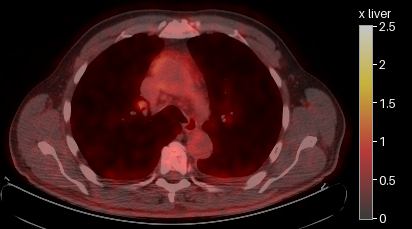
FDG PET/CT, axial slice; PET fused with CT.
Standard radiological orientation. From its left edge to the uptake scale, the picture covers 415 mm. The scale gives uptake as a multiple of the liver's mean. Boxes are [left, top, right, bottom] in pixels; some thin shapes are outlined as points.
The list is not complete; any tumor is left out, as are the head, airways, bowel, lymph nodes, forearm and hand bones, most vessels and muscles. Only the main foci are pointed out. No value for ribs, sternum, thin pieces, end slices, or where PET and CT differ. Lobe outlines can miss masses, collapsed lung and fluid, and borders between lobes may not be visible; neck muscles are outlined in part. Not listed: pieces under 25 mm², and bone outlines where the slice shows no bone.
Chest.
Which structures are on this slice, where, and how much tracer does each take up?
Anatomy and uptake:
- Left lower lobe: [198, 137, 266, 175]; mean uptake 0.3 times the liver's
- Right lower lobe: [89, 121, 179, 178]; mean uptake 0.3 times the liver's
- Left upper lobe: [189, 33, 281, 157]; mean uptake 0.2 times the liver's
- Right upper lobe: [71, 35, 167, 160]; mean uptake 0.2 times the liver's
- Aorta: [157, 59, 191, 94] and [187, 129, 212, 158]; mean uptake 0.7 times the liver's
- Left deep back muscles: [177, 188, 209, 204]; mean uptake 0.3 times the liver's
- Right deep back muscles: [139, 187, 167, 205]; mean uptake 0.3 times the liver's
- Left scapula: outline 307,136 315,137 314,144 301,149 295,163 285,173 271,181 260,191 269,179 279,176 293,163 301,142
- Right scapula: outline 42,141 54,149 63,171 70,178 81,183 85,191 62,173 57,160 52,154 44,153 40,149 39,143
- Sternum: [161, 21, 197, 38]
- Vertebrae (parts of two levels): [161, 143, 185, 173] and [156, 181, 189, 191] and [168, 192, 173, 201]; mean uptake 0.8 times the liver's
- Right ribs: [117, 32, 127, 40] and [75, 64, 85, 82] and [64, 102, 69, 121] and [67, 137, 77, 154] and [80, 166, 98, 183] and [123, 171, 158, 189]
- Left ribs: [231, 31, 246, 44] and [270, 69, 280, 86] and [283, 107, 288, 128] and [269, 143, 281, 161] and [245, 172, 264, 188] and [189, 174, 222, 191]